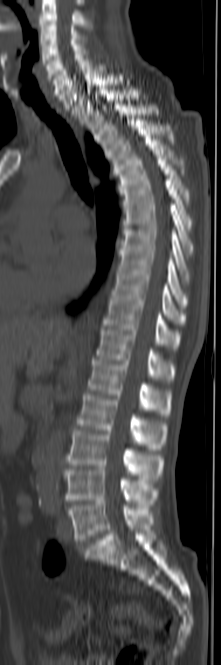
CT, side view through the middle of the spine, bone window.
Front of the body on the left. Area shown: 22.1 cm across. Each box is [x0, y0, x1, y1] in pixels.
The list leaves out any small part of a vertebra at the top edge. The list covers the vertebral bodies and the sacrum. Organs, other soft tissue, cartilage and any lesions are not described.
C2: [40, 0, 56, 24] (only partly shown). C3: [41, 25, 55, 39]. The C4 vertebra is at [42, 44, 56, 56]. C5 at [47, 60, 61, 74]. The C6 vertebra is at [55, 74, 69, 89]. C7 at [62, 88, 76, 105]. The T1 vertebra is at [75, 100, 91, 119]. T2: [88, 115, 108, 134]. T3: [102, 130, 121, 150]. T4: [111, 145, 133, 169]. T5 at [119, 163, 145, 184]. The T6 vertebra is at [124, 184, 152, 204]. T7 at [125, 205, 155, 224]. T8: [125, 229, 156, 249]. T9: [119, 255, 152, 274]. T10 at [113, 280, 148, 299]. The T11 vertebra is at [105, 305, 142, 329]. T12: [99, 330, 133, 359]. L1: [89, 365, 125, 394]. The L2 vertebra is at [81, 395, 117, 429]. L3: [69, 433, 108, 464]. The L4 vertebra is at [65, 470, 104, 499]. The L5 vertebra is at [71, 503, 108, 539]. The sacrum and coccyx are at [84, 530, 192, 654].